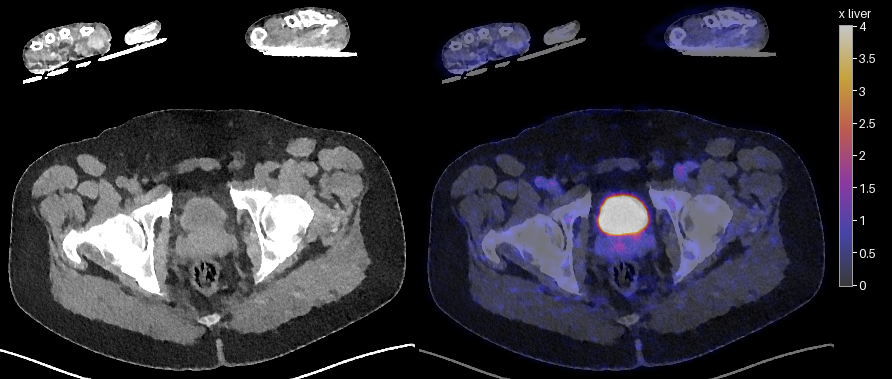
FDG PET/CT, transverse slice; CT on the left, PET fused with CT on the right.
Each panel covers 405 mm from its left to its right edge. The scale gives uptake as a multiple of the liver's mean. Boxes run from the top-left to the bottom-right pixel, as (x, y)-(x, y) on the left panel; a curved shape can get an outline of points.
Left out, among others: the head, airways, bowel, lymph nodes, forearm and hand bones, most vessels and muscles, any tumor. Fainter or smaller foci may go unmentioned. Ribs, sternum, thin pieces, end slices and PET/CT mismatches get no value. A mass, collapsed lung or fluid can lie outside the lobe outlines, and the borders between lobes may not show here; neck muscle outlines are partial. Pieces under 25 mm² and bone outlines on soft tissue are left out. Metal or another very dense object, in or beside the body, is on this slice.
The slice passes through the pelvis.
Outlined structures:
- Urinary bladder: (179, 196)-(225, 229); peak above 4 times the liver's mean, the top of the scale
- Left external iliac or femoral artery: (266, 162)-(278, 170)
- Right external iliac or femoral artery: (115, 177)-(127, 185)
- Left external iliac or femoral vein: (254, 165)-(268, 181)
- Right external iliac or femoral vein: (126, 179)-(139, 193)
- Left gluteus maximus: (232, 234)-(364, 332); mean uptake 0.2 times the liver's
- Right gluteus maximus: (52, 265)-(194, 341); mean uptake 0.2 times the liver's
- Left gluteus medius: (331, 236)-(338, 241)
- Right gluteus medius: (48, 214)-(64, 241)
- Left iliopsoas: (275, 160)-(308, 190); mean uptake 0.2 times the liver's
- Right iliopsoas: (98, 182)-(121, 209); mean uptake 0.2 times the liver's
- Left acetabulum, superior pubic ramus and ischium: outline (230, 187) (244, 192) (268, 192) (271, 195) (268, 206) (264, 206) (258, 216) (263, 231) (279, 241) (295, 244) (295, 251) (258, 283) (255, 276) (261, 267) (261, 245) (255, 224) (248, 211) (236, 208); mean uptake 0.6 times the liver's
- Right acetabulum, superior pubic ramus and ischium: outline (169, 192) (172, 193) (172, 203) (168, 217) (156, 221) (152, 230) (152, 267) (159, 287) (159, 294) (152, 294) (120, 267) (121, 262) (129, 261) (147, 247) (143, 224) (132, 217) (133, 210) (151, 204); mean uptake 0.5 times the liver's
- Coccyx or lowest sacrum: (201, 314)-(218, 324)
- Left femur: (262, 193)-(317, 243); mean uptake 0.2 times the liver's
- Right femur: (63, 215)-(145, 264); mean uptake 0.2 times the liver's